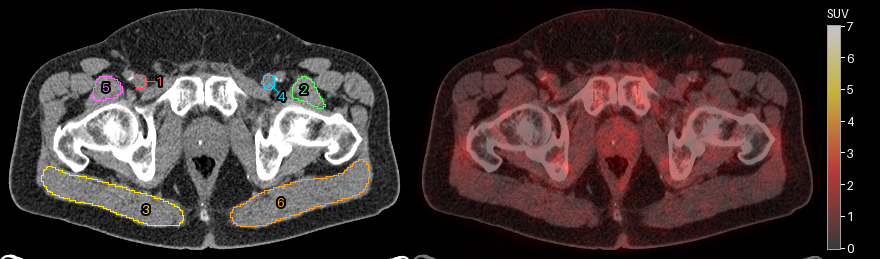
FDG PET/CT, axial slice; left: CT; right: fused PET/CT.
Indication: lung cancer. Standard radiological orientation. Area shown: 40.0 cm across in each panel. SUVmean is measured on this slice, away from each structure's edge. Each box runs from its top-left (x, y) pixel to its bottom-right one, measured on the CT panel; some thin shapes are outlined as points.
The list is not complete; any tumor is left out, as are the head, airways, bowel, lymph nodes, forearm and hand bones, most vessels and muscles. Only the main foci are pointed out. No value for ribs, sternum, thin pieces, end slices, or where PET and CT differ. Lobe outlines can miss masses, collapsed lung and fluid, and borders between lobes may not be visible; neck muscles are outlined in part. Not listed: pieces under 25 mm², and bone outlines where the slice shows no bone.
The slice passes through the pelvis.
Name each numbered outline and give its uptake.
1: right femoral vein
2: left iliopsoas, SUVmean 0.7
3: right gluteus maximus, SUVmean 0.8
4: left femoral vein
5: right iliopsoas, SUVmean 0.9
6: left gluteus maximus, SUVmean 0.7
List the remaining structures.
Left femoral artery: (275, 72) to (285, 81)
Right femoral artery: (124, 70) to (134, 80)
Left acetabulum and ischium: (255, 130) to (291, 180); SUVmean 1.2
Left pubic bone: (206, 76) to (242, 115); SUVmean 1.8
Right acetabulum and ischium: (113, 107) to (155, 180); SUVmean 1.2
Right pubic bone: (158, 76) to (203, 115); SUVmean 1.7
Coccyx or lowest sacrum: (201, 210) to (208, 220)
Left femur: (272, 104) to (361, 163); SUVmean 0.7
Right femur: (53, 103) to (138, 171); SUVmean 0.7